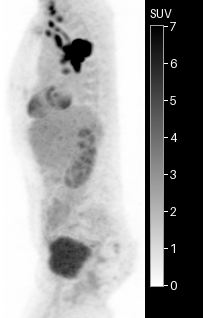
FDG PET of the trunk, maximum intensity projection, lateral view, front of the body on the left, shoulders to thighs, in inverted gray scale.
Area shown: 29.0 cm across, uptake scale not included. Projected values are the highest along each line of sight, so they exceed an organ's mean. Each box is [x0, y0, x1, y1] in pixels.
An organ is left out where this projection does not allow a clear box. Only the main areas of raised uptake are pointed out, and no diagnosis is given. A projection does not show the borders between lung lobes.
Visible uptake, head to foot:
Heart: [26, 69, 78, 120]; peak SUV 5.1 in this picture
Liver: [22, 105, 102, 179]; projected value about SUV 2.5
Urinary bladder: [46, 236, 91, 279]; peak SUV 5.9 in this picture
Kidney region: [58, 127, 98, 194]; peak SUV 4.6 in this picture
An area of increased uptake lies at the level of the chest, covering [44, 19, 93, 74]; peak over SUV 7, where the scale ends. There is a focus of increased uptake at the level of the lower neck or upper chest (peak SUV 6.9 in this picture), at [47, 7, 63, 23].